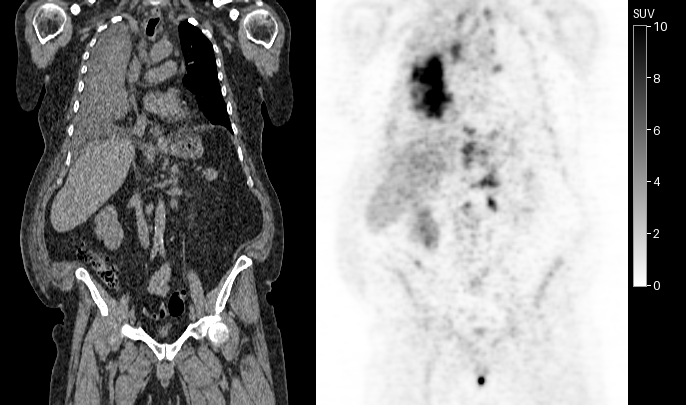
FDG PET/CT, coronal slice; left: CT; right: PET, darker meaning more uptake.
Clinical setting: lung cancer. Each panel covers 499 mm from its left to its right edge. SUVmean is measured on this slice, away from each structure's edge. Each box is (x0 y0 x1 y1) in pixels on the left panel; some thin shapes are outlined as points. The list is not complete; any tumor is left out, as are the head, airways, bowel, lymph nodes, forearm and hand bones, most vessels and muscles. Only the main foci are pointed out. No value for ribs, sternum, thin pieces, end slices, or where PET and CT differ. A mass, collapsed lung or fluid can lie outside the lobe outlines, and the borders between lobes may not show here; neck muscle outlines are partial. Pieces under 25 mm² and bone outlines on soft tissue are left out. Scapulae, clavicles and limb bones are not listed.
The plane lies in the middle of the trunk.
The right kidney is at (94 204 123 248), mean SUV 4.0, above the liver. Liver (49 127 134 231): mean SUV 2.9. Upper lobe of the left lung, (179 22 231 128), mean SUV 0.6, well below the liver. The pancreas is at (202 169 217 179), mean SUV 2.1, below the liver. Stomach with its contents, (161 131 203 158), mean SUV 2.1; within 1 cm of its outline or inside it: SUV up to 7.2 here. Heart muscle at (174 103 189 121). Left atrium (143 90 179 117): mean SUV 1.6, below the liver. Aorta, (153 197 164 246) and (149 41 170 63), mean SUV 2.0, below the liver. Left iliac or femoral artery: (190 304 193 310). Right iliac or femoral artery: (129 307 133 316). The left iliac or femoral vein is at (188 311 194 320). The right iliac or femoral vein is at (129 313 135 323). IVC (133 191 148 248) and (132 114 145 136): mean SUV 2.1, below the liver. The portal or splenic vein is at (196 167 201 170). Pulmonary artery, (143 62 175 83), mean SUV 1.7, below the liver. Left gluteus medius (240 270 255 310): mean SUV 0.8. Left gluteus minimus (230 277 243 316): mean SUV 0.8. The right gluteus minimus is at (83 289 89 306). Left iliopsoas muscle outline 230,266 231,273 213,302 212,312 199,316 195,310 190,291 191,274 198,279 201,291 206,294 and (222 330 237 359): mean SUV 1.0. The right iliopsoas muscle is at (97 287 128 329) and (94 337 111 357), mean SUV 1.1. Left pelvic bone, outline 240,255 245,255 251,259 251,263 235,274 228,297 219,316 209,322 205,335 200,338 192,335 184,338 179,350 170,361 166,357 166,345 177,341 191,322 195,322 205,315 215,314 217,298, mean SUV 1.8. Right pelvic bone outline 124,322 130,324 133,328 139,326 156,343 164,345 164,357 158,359 144,340 122,336 119,328 and outline 79,266 87,272 93,286 103,300 106,306 106,314 101,314 88,285 76,275 75,272: mean SUV 1.9. Vertebra at (149 2 159 5). The right ribs are at (112 17 120 21) and (97 26 105 31) and (90 39 95 46) and (83 52 87 59) and (82 66 85 72) and (79 81 82 91) and (74 101 78 111) and (68 126 72 136) and (66 152 69 164). The left ribs are at (188 19 196 25) and (202 30 210 36) and (213 45 217 51) and (216 60 219 66) and (218 73 221 80) and (221 86 225 95) and (227 103 231 113) and (232 124 236 134) and (238 148 242 160) and (247 176 252 185).
Increased uptake in or close to the right kidney lies at (102 210 118 246); SUV up to 5.6 here.
There is a focus of increased uptake in the region below the hip bones, near the midline (peak above the display maximum of SUV 10), at (161 375 168 385). Increased uptake in the chest, right of the midline covers (91 39 146 123) (peak above the display maximum of SUV 10). A focus of increased uptake lies in the lower chest or upper abdomen, near the midline, next to the IVC, at (147 126 158 134); SUV up to 6.2 here. A focus of increased uptake lies in the lower neck or upper chest, left of the midline, at (168 9 173 20); SUV up to 5.3 here. There is a focus of increased uptake in the lower neck or upper chest, right of the midline (SUV up to 5.3 here), at (140 13 148 27). A focus of increased uptake lies in the chest, left of the midline, next to the upper lobe of the left lung and the pulmonary artery, at (178 66 184 70); SUV up to 5.1 here.
There is increased uptake outside the named organs at (171 197 179 211) and (148 202 153 207) (brightest of these: SUV up to 9.4 here). Uptake is also increased at (155 169 182 186), (144 141 157 168) and (165 161 168 164) (brightest of these: SUV up to 8.3 here).